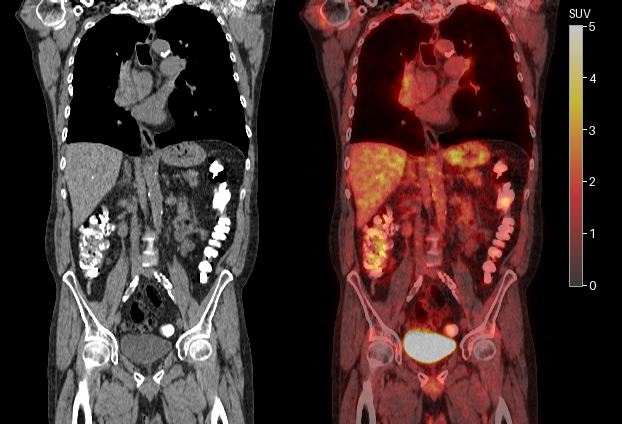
18F-FDG PET/CT, coronal reformat; left: CT; right: fused PET/CT.
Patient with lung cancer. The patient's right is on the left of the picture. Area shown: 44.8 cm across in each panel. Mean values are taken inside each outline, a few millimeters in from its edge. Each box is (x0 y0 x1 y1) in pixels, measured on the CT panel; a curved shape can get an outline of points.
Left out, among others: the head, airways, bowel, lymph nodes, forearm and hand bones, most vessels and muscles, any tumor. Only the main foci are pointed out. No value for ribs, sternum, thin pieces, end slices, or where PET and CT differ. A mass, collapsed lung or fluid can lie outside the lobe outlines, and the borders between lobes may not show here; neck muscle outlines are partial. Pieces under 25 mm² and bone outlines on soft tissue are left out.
The plane lies in the middle of the trunk.
[{"structure": "right adrenal gland", "location": "(120 178 126 183)"}, {"structure": "urinary bladder", "location": "(120 334 170 363)", "uptake": "peak above SUV 5, the top of the scale"}, {"structure": "liver", "location": "(64 143 121 226)", "uptake": "SUVmean 2.4"}, {"structure": "left lower lobe", "location": "(155 88 247 155)", "uptake": "SUVmean 0.3"}, {"structure": "right lower lobe", "location": "(66 111 140 155)", "uptake": "SUVmean 0.4"}, {"structure": "right middle lobe", "location": "(68 99 121 132)", "uptake": "SUVmean 0.3"}, {"structure": "left upper lobe", "location": "(155 4 236 104)", "uptake": "SUVmean 0.5"}, {"structure": "right upper lobe", "location": "(72 15 148 102)", "uptake": "SUVmean 0.4"}, {"structure": "pancreas", "location": "(183 171 198 185)", "uptake": "SUVmean 2.0"}, {"structure": "stomach", "location": "(159 143 205 166)", "uptake": "SUVmean 2.5; in or next to it: peak SUV 4.3 in this picture"}, {"structure": "left atrium", "location": "(134 96 164 123)", "uptake": "SUVmean 1.4"}, {"structure": "aorta", "location": "(142 159 161 228) and (152 39 170 53)", "uptake": "SUVmean 1.9"}, {"structure": "left iliac artery", "location": "outline 157,270 170,283 174,293 175,303 169,295 168,289 155,277 155,272"}, {"structure": "right iliac artery", "location": "outline 136,276 138,279 135,283 135,286 133,287 132,292 127,296 124,301 122,301 122,296 127,290 127,287"}, {"structure": "left common iliac vein", "location": "(141 266 152 279)"}, {"structure": "left external iliac vein", "location": "(176 317 182 327)"}, {"structure": "right common iliac vein", "location": "(131 263 140 277)", "uptake": "SUVmean 1.1"}, {"structure": "right iliac vein", "location": "(114 311 121 324)"}, {"structure": "inferior vena cava", "location": "(129 204 138 262) and (124 161 129 175)"}, {"structure": "portal and splenic vein", "location": "(175 174 180 177)"}, {"structure": "pulmonary artery", "location": "(124 73 151 100) and (161 58 180 76)", "uptake": "SUVmean 1.6"}, {"structure": "left gluteus medius", "location": "(223 285 236 340)", "uptake": "SUVmean 0.8"}, {"structure": "right gluteus medius", "location": "(56 293 69 355)", "uptake": "SUVmean 0.7"}, {"structure": "left gluteus minimus", "location": "(214 295 227 344)", "uptake": "SUVmean 0.8"}, {"structure": "right gluteus minimus", "location": "(69 291 81 344)", "uptake": "SUVmean 0.8"}, {"structure": "left iliopsoas", "location": "outline 173,261 181,266 187,278 190,295 195,302 201,301 217,278 213,294 201,311 196,324 190,327 183,325 182,315 177,305 174,285 171,279 and (204 355 218 387)", "uptake": "SUVmean 0.9"}, {"structure": "right iliopsoas", "location": "outline 120,257 126,259 126,275 124,276 121,294 112,313 111,322 108,327 104,327 87,307 80,291 89,300 100,302 105,294 108,276", "uptake": "SUVmean 0.8"}, {"structure": "left ilium and acetabulum", "location": "outline 224,268 231,274 231,279 222,287 217,296 215,309 210,319 209,335 194,340 181,359 176,354 176,341 186,330 189,330 199,322 202,313 215,292 218,278", "uptake": "SUVmean 1.2"}, {"structure": "left pubic bone", "location": "(153 370 163 384)"}, {"structure": "right ilium and acetabulum", "location": "outline 67,270 71,270 74,274 75,286 86,307 93,313 97,322 107,328 116,341 117,363 113,363 111,353 109,352 108,354 108,351 103,346 96,342 87,342 85,340 86,326 79,306 69,285 62,279", "uptake": "SUVmean 1.1"}, {"structure": "right pubic bone", "location": "(134 371 143 385)"}, {"structure": "right clavicle", "location": "(81 0 91 7)"}, {"structure": "left femur", "location": "(189 340 211 359) and (211 396 227 423)", "uptake": "SUVmean 0.6"}, {"structure": "right femur", "location": "(72 340 108 423)", "uptake": "SUVmean 0.6"}, {"structure": "right humerus", "location": "(36 0 65 27)", "uptake": "SUVmean 0.5"}, {"structure": "left scapula", "location": "(229 0 245 8)", "uptake": "SUVmean 1.3"}, {"structure": "right scapula", "location": "(73 6 82 14) and (54 19 64 29)"}, {"structure": "vertebrae (parts of four levels)", "location": "(164 0 170 1) and (142 4 144 7) and (138 4 158 22) and (145 236 152 241) and (144 244 152 254) and (144 263 148 265)", "uptake": "SUVmean 1.6"}, {"structure": "right ribs", "location": "(111 4 136 14) and (85 23 93 29) and (73 38 79 46) and (69 56 72 65) and (68 73 72 82) and (68 84 72 95) and (65 107 69 117) and (62 128 66 142) and (61 156 64 168) and (61 189 64 198)"}, {"structure": "left ribs", "location": "outline 167,0 181,1 178,5 172,5 171,7 166,8 159,14 159,9 166,5 and (201 4 208 10) and (218 17 223 23) and (225 34 229 40) and (230 53 234 61) and (234 73 237 82) and (240 96 245 106) and (245 126 250 136) and (246 158 248 168) and (240 189 244 198)"}]